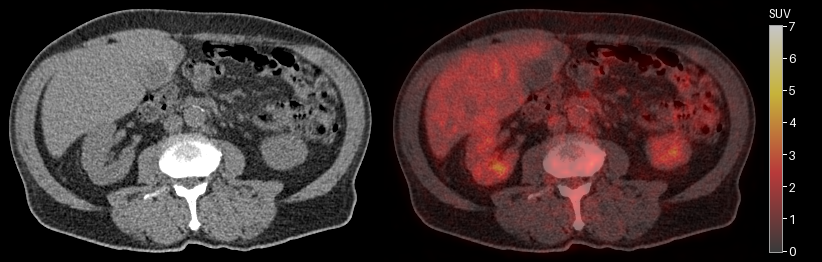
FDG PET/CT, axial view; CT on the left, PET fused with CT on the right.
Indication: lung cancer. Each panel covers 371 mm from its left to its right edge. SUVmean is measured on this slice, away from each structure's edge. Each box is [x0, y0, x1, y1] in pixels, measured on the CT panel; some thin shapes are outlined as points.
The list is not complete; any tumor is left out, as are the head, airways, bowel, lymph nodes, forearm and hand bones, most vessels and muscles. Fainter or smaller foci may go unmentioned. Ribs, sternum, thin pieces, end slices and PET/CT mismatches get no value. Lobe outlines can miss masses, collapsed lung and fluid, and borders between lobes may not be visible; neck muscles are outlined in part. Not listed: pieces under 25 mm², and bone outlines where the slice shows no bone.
Abdomen.
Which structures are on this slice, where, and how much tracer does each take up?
Gallbladder [146, 62, 169, 88]: SUVmean 0.6, well below the liver. Left kidney [261, 134, 306, 168]: SUVmean 2.2, above the liver. Right kidney, [81, 122, 134, 184], SUVmean 2.2, above the liver. Liver [41, 29, 183, 156]: SUVmean 1.6. The aorta is at [183, 106, 205, 127], SUVmean 1.6, similar to the liver. Inferior vena cava [164, 114, 182, 131]: SUVmean 1.5, similar to the liver. Left deep back muscles, [199, 192, 271, 238], SUVmean 0.6. Right deep back muscles [116, 197, 188, 241]: SUVmean 0.6. Left psoas, [221, 143, 243, 179], SUVmean 0.6. The right psoas is at [138, 146, 158, 184], SUVmean 0.6. Vertebra at [159, 143, 222, 178] and outline 201,185 205,185 205,190 195,199 195,219 198,225 192,228 190,227 192,212 189,203 185,196 176,193 175,186 189,191 and [146, 194, 154, 198].